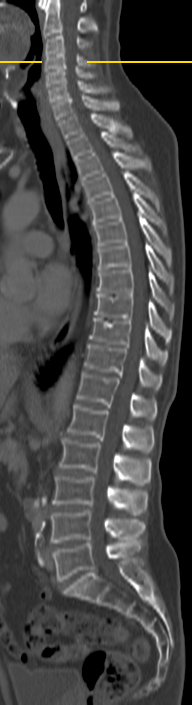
The yellow line on this side view shows where the following axial slice lies.
The line runs through the body of C4.
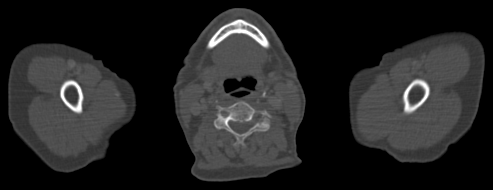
Transverse CT slice, bone window.
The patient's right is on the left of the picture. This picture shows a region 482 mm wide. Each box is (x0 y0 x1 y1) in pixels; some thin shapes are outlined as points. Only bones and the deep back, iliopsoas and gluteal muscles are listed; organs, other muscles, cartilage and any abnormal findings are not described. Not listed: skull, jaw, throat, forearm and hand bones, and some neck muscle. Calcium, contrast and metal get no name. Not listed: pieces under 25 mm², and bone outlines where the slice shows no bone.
On this slice:
C4 vertebra: outline 239,101 249,104 255,111 249,120 228,120 227,125 232,130 244,133 256,123 264,121 269,124 264,131 248,134 243,140 244,146 241,143 235,146 235,135 215,126 218,113 224,118 228,116 227,111 218,111 216,107 229,107 and (261 110 267 116)
Left humerus: (402 78 429 115)
Right humerus: (60 79 83 114)